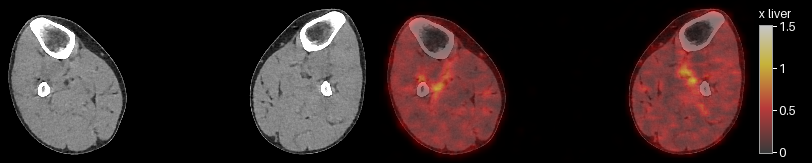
[18F]FDG PET/CT, axial slice; CT on the left, PET fused with CT on the right.
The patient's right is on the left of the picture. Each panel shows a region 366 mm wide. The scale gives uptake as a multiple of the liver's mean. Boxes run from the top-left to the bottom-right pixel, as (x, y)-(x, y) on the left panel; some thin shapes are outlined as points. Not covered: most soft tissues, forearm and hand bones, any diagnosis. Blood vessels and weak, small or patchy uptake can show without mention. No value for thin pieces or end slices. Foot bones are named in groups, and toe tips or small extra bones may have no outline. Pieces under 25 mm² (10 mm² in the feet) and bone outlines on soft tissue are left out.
The slice passes through the lower legs.
Left fibula at (321, 81)-(332, 95). Right fibula at (38, 82)-(49, 97). Left tibia (299, 10)-(344, 51): about 0.1 x liver. The right tibia is at (30, 16)-(74, 58), about 0.1 x liver.